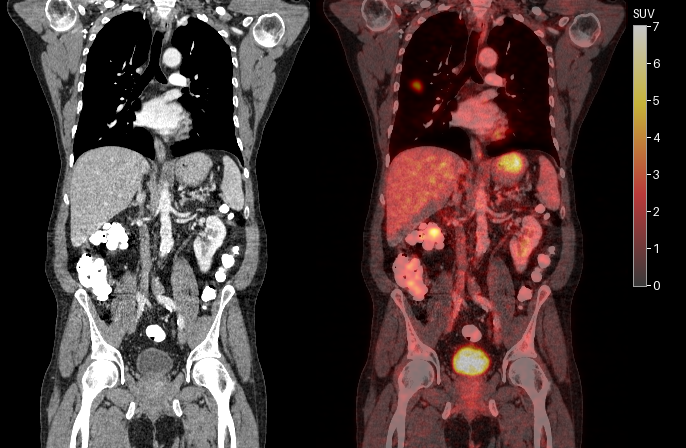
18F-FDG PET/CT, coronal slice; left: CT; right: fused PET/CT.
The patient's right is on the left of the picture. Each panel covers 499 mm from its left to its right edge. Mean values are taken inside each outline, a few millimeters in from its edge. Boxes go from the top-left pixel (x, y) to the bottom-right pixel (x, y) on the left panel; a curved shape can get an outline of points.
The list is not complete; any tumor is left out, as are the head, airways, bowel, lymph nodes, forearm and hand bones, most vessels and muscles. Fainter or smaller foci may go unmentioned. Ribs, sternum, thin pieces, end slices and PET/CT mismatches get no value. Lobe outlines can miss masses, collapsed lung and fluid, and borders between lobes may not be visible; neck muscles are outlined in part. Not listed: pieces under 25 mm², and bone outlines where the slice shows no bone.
The plane lies in the middle of the trunk.
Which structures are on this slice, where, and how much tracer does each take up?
| Structure | Location | Uptake |
|---|---|---|
| left adrenal gland | (179, 193) to (190, 205) | - |
| right adrenal gland | (129, 201) to (138, 206) | - |
| urinary bladder | (136, 349) to (171, 374) | peak over SUV 7, where the scale ends |
| left kidney | (193, 215) to (225, 271) | SUVmean about 2.6 |
| liver | (69, 146) to (144, 246) | SUVmean about 2.4 |
| left lower lobe | (171, 108) to (242, 163) | SUVmean about 0.4 |
| right lower lobe | (73, 91) to (153, 159) | SUVmean about 0.4 |
| right middle lobe | (82, 100) to (87, 105) | - |
| left upper lobe | (171, 18) to (232, 117) | SUVmean about 0.4 |
| right upper lobe | (82, 12) to (150, 103) | SUVmean about 0.4 |
| pancreas | (192, 195) to (204, 201) | - |
| spleen | (219, 155) to (243, 210) | SUVmean about 1.9 |
| stomach | (175, 151) to (211, 185) | SUVmean about 3.5; within 1 cm of its outline or inside it: peak SUV 6.6 in this picture |
| left atrium | (141, 97) to (180, 132) | SUVmean about 2.0 |
| aorta | (158, 183) to (172, 256) and (163, 48) to (180, 65) | SUVmean about 2.1 |
| left iliac artery | (157, 295) to (174, 308) and (177, 315) to (182, 328) | - |
| right iliac artery | (136, 292) to (144, 317) | - |
| left common iliac vein | (151, 278) to (163, 296) | - |
| left iliac vein | (177, 329) to (184, 343) | - |
| right common iliac vein | (139, 273) to (147, 294) | SUVmean about 2.0 |
| right iliac vein | (127, 317) to (135, 332) | - |
| inferior vena cava | (139, 224) to (151, 272) and (136, 187) to (144, 206) and (141, 160) to (147, 172) | - |
| portal and splenic vein | (210, 183) to (215, 190) | - |
| pulmonary artery | (169, 74) to (185, 86) | SUVmean about 2.1 |
| left gluteus medius | (227, 298) to (248, 364) | SUVmean about 0.7 |
| right gluteus medius | (58, 309) to (79, 364) | SUVmean about 0.6 |
| left gluteus minimus | (219, 314) to (235, 366) | SUVmean about 0.7 |
| right gluteus minimus | (75, 307) to (89, 364) | SUVmean about 0.7 |
| left iliopsoas | (172, 260) to (220, 346) | SUVmean about 0.7 |
| right iliopsoas | (90, 275) to (135, 345) | SUVmean about 0.7 |
| left ilium and acetabulum | outline (228, 284) (234, 288) (234, 292) (222, 308) (218, 320) (217, 351) (219, 356) (215, 358) (217, 360) (205, 358) (200, 361) (193, 369) (190, 369) (189, 381) (186, 381) (186, 361) (188, 356) (204, 340) (214, 318) (218, 314) (222, 290) | SUVmean about 1.4 |
| left inferior pubic (ischiopubic) ramus | (171, 399) to (181, 415) | SUVmean about 1.6 |
| right ilium and acetabulum | outline (79, 288) (82, 288) (85, 292) (88, 309) (101, 338) (120, 354) (121, 363) (123, 364) (123, 383) (121, 383) (120, 376) (118, 374) (117, 376) (115, 369) (109, 364) (93, 362) (89, 318) (75, 296) (75, 292) | SUVmean about 1.3 |
| right inferior pubic (ischiopubic) ramus | (126, 402) to (134, 418) | - |
| left clavicle | (216, 7) to (224, 15) | - |
| right clavicle | (104, 0) to (112, 7) | - |
| left femur | (193, 358) to (235, 447) | SUVmean about 0.7 |
| right femur | outline (101, 359) (109, 360) (114, 364) (117, 378) (112, 386) (101, 389) (90, 402) (86, 447) (69, 447) (74, 421) (82, 403) (83, 374) (93, 360) | SUVmean about 0.6 |
| left humerus | (252, 12) to (284, 47) | SUVmean about 0.4 |
| right humerus | (45, 0) to (76, 31) | SUVmean about 0.4 |
| left scapula | (243, 17) to (251, 25) | - |
| right scapula | (78, 5) to (84, 13) | - |
| vertebrae (parts of two levels) | (153, 0) to (175, 6) and (157, 7) to (170, 17) | - |
| right ribs | (122, 4) to (132, 9) and (101, 18) to (109, 22) and (89, 34) to (95, 39) and (82, 48) to (88, 54) and (80, 63) to (84, 72) and (77, 82) to (82, 90) and (77, 101) to (81, 112) and (72, 125) to (76, 137) and (69, 155) to (73, 165) and (63, 194) to (67, 203) | - |
| left ribs | (197, 14) to (206, 20) and (218, 29) to (227, 36) and (230, 46) to (235, 50) and (232, 58) to (236, 66) and (232, 78) to (236, 86) and (232, 96) to (236, 105) and (233, 116) to (237, 126) and (237, 138) to (242, 149) and (244, 168) to (248, 176) and (244, 207) to (248, 217) | - |
Focal uptake in the right lung field, in or next to the right upper lobe, at (96, 81) to (104, 89): peak SUV 4.6 in this picture.
There is also increased uptake at (113, 228) to (121, 236) (peak SUV 5.9 in this picture), outside the named organs.